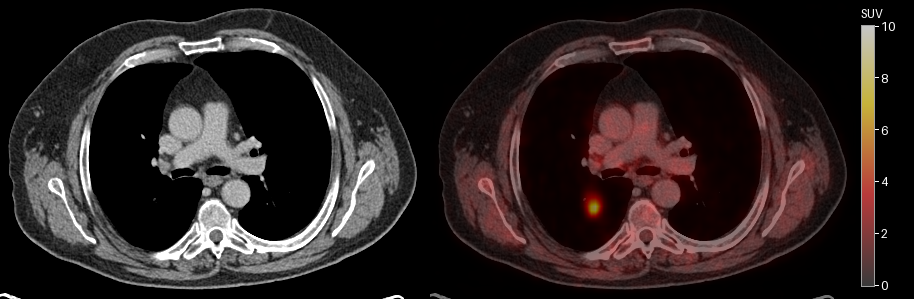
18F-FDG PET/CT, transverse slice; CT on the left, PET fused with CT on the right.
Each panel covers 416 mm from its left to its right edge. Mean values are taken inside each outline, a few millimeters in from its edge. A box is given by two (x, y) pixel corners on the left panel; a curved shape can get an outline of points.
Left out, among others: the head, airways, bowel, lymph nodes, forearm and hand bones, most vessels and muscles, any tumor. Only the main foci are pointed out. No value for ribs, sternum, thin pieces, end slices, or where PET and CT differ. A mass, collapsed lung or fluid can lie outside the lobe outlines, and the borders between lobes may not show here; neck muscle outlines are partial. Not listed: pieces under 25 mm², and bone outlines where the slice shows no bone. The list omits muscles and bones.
Chest.
Outlined structures:
- Left lower lobe: (239, 153)-(329, 239); SUVmean 0.5
- Right lower lobe: (111, 179)-(201, 249); SUVmean 0.4
- Left upper lobe: (196, 52)-(331, 168); SUVmean 0.3
- Right upper lobe: (90, 63)-(190, 218); SUVmean 0.3
- Aorta: (168, 106)-(201, 139) and (221, 179)-(250, 207); SUVmean 1.6
- Pulmonary artery: outline (211, 102) (226, 106) (227, 141) (239, 153) (263, 159) (261, 172) (231, 170) (215, 155) (205, 156) (183, 167) (171, 165) (171, 159) (201, 135) (204, 106); SUVmean 1.7
Focal uptake in the right lung field, in or next to the right lower lobe, at (156, 196)-(171, 216): peak SUV 8.7 in this picture.